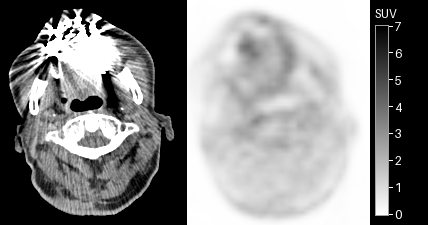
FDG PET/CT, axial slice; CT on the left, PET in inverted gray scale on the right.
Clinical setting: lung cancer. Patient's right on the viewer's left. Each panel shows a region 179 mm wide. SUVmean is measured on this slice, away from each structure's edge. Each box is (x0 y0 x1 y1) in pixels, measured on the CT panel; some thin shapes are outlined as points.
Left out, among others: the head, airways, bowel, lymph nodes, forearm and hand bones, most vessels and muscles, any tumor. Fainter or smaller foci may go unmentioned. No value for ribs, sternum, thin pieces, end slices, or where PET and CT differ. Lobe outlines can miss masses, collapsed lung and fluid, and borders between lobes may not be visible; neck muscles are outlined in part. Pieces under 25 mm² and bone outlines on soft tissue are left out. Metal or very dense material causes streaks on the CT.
Level of the upper cervical spine.
Cervical vertebrae (parts of two levels), outline 95,115 106,115 120,121 118,129 121,132 127,123 135,124 138,129 127,134 111,151 95,159 47,140 49,132 57,132 58,139 65,140 63,127 66,123 85,117 82,136 75,145 87,149 108,146 112,138 104,134 and (86 118 97 131), SUVmean about 1.8.